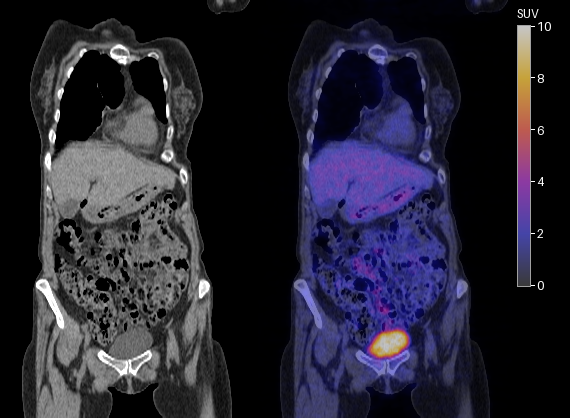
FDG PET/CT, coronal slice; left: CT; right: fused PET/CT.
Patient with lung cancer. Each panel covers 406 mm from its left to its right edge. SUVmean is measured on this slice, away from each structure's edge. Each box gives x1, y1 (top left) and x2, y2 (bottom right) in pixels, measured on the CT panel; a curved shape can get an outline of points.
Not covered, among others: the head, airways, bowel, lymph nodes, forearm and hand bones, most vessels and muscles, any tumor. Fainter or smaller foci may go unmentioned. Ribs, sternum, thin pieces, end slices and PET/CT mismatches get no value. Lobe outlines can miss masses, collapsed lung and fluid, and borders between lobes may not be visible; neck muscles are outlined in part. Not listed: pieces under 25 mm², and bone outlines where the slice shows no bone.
The plane lies in the front part of the trunk.
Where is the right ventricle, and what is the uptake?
At x1=117 y1=99 x2=157 y2=145; SUVmean 1.5.
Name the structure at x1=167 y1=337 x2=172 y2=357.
Left femoral vein.
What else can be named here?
Right external iliac or femoral vein: x1=85 y1=332 x2=89 y2=344
Right external iliac or femoral artery: x1=82 y1=324 x2=86 y2=331
Left external iliac or femoral artery: x1=169 y1=328 x2=178 y2=357
Left pubic bone: x1=129 y1=351 x2=150 y2=374; SUVmean 2.0
Left upper lobe: x1=130 y1=58 x2=166 y2=123; SUVmean 0.4
Right ribs: x1=79 y1=49 x2=84 y2=55 and x1=67 y1=67 x2=72 y2=76 and x1=57 y1=88 x2=62 y2=98 and x1=55 y1=111 x2=58 y2=121 and x1=48 y1=129 x2=54 y2=141 and x1=45 y1=152 x2=49 y2=166
Urinary bladder: x1=109 y1=328 x2=151 y2=359; peak above SUV 10, the top of the scale
Left ilium: x1=199 y1=279 x2=209 y2=297; SUVmean 1.3
Liver: x1=51 y1=142 x2=175 y2=207; SUVmean 2.5
Right pubic bone: x1=98 y1=351 x2=127 y2=374; SUVmean 2.0
Left iliopsoas: x1=183 y1=298 x2=196 y2=342; SUVmean 0.9
Right iliopsoas: x1=56 y1=304 x2=81 y2=365; SUVmean 1.1
Gallbladder: x1=59 y1=199 x2=78 y2=218; SUVmean 1.5
Sternum: x1=111 y1=45 x2=128 y2=63
Right ilium: outline 38,279 47,281 53,301 62,319 62,327 59,327 56,315 47,298 41,290 38,290 36,286; SUVmean 1.5
Left ribs: x1=148 y1=52 x2=157 y2=57 and x1=163 y1=79 x2=166 y2=89 and x1=165 y1=105 x2=168 y2=117 and x1=167 y1=127 x2=172 y2=138 and x1=163 y1=150 x2=172 y2=160 and x1=180 y1=169 x2=186 y2=181
Right gluteus minimus: x1=42 y1=296 x2=50 y2=323
Right lower lobe: x1=56 y1=137 x2=67 y2=143
Stomach: outline 148,184 162,186 162,190 135,211 105,222 92,222 85,216 85,210 90,206 97,208 98,206 107,206 121,201; SUVmean 2.7
Right upper lobe: x1=63 y1=51 x2=121 y2=108; SUVmean 0.4
Right middle lobe: x1=57 y1=96 x2=105 y2=140; SUVmean 0.3